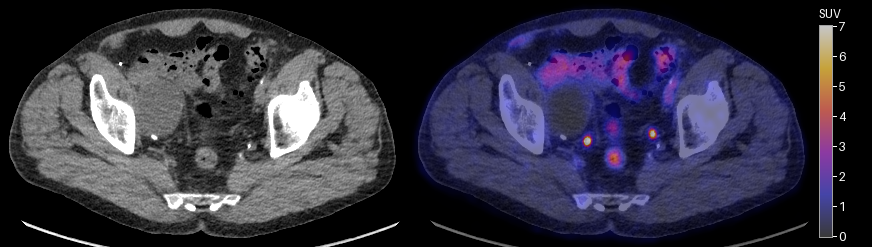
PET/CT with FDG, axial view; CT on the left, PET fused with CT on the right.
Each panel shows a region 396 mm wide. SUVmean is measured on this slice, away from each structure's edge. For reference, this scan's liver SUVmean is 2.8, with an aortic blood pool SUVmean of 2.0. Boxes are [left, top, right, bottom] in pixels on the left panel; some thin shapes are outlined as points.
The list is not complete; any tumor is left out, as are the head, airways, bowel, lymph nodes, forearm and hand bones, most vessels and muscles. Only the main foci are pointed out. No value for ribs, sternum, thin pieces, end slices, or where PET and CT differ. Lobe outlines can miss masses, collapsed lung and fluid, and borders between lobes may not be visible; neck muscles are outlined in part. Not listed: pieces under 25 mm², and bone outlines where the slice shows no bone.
The slice passes through the pelvis.
On this slice:
Left external iliac or femoral artery: [260, 77, 269, 86]
Right external iliac artery: [128, 72, 137, 84]
Left external iliac or femoral vein: [254, 85, 264, 103]
Left gluteus maximus: [233, 154, 373, 221]; mean SUV 0.5
Right gluteus maximus: [31, 148, 166, 219]; mean SUV 0.5
Left gluteus medius: [328, 84, 374, 156]; mean SUV 0.6
Right gluteus medius: [23, 81, 74, 150]; mean SUV 0.6
Left gluteus minimus: [308, 80, 341, 146]; mean SUV 0.6
Right gluteus minimus: outline 71,77 79,81 83,111 106,144 86,137 64,113 62,97; mean SUV 0.6
Left iliopsoas muscle: [268, 55, 316, 95]; mean SUV 0.7
Right iliopsoas muscle: [84, 57, 134, 107]; mean SUV 0.6
Left iliac bone and acetabulum: [268, 81, 318, 157]; mean SUV 0.8
Right iliac bone: [89, 75, 134, 153]; mean SUV 1.0
Sacrum: [164, 194, 239, 210]; mean SUV 0.8
Further areas of uptake in the abdomen or pelvis: [175, 136, 181, 145] and [240, 130, 246, 137]; brightest of these: peak above the display maximum of SUV 7.